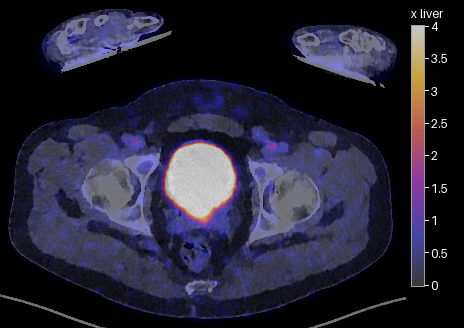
[18F]FDG PET/CT, transverse slice; PET fused with CT.
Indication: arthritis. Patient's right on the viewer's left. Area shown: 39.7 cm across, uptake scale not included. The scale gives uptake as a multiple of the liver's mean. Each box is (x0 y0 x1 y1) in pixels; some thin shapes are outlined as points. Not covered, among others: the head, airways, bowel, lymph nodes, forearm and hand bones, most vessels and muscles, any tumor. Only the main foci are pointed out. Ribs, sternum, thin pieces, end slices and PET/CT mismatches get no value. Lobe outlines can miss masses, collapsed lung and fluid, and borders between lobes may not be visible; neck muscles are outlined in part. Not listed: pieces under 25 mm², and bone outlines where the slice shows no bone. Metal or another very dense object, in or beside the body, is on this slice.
Pelvis.
| Structure | Location | Uptake |
|---|---|---|
| urinary bladder | (169 140 232 208) | peak above 4 times the liver's mean, the top of the scale |
| left femoral artery | (279 142 287 152) | - |
| right femoral artery | (122 133 131 143) | - |
| left femoral vein | (262 142 278 156) | - |
| right femoral vein | (129 136 144 149) | - |
| left gluteus maximus | (222 227 362 297) | mean uptake 0.3 times the liver's |
| right gluteus maximus | outline 42,211 60,224 113,239 158,262 173,282 174,292 162,297 132,286 104,270 66,260 38,246 32,227 35,217 | mean uptake 0.2 times the liver's |
| left gluteus medius | (317 181 364 235) | mean uptake 0.3 times the liver's |
| right gluteus medius | (35 168 73 221) | mean uptake 0.3 times the liver's |
| left gluteus minimus | outline 334,171 339,177 338,201 315,227 308,227 306,225 325,203 329,177 | mean uptake 0.3 times the liver's |
| right gluteus minimus | outline 66,182 71,182 77,193 96,215 92,216 83,212 66,195 63,189 | - |
| left iliopsoas | (275 144 319 167) | mean uptake 0.3 times the liver's |
| right iliopsoas | (85 132 121 155) | mean uptake 0.4 times the liver's |
| left hip bone around the acetabulum | (246 158 295 246) | mean uptake 0.3 times the liver's |
| right hip bone around the acetabulum | (104 153 160 235) | mean uptake 0.4 times the liver's |
| coccyx or lowest sacrum | (186 281 212 292) | - |
| left femur | (270 170 321 223) | mean uptake 0.1 times the liver's |
| right femur | (81 160 133 211) | mean uptake 0.1 times the liver's |
On PET there is increased uptake at (164 142 236 222), in or next to the urinary bladder (peak above 4 times the liver's mean, the top of the scale).